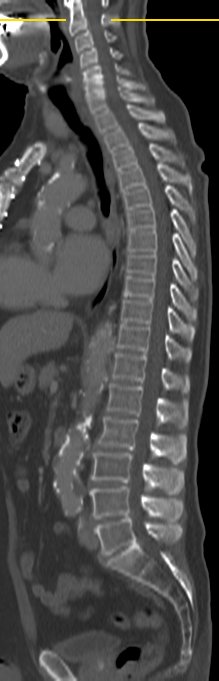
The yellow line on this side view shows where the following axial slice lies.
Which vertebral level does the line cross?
Level: C2.
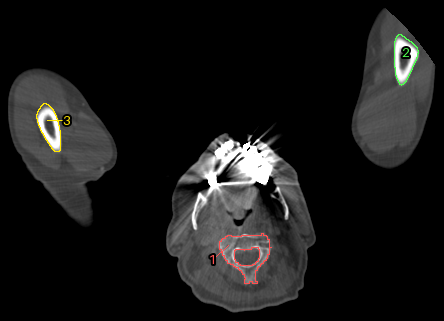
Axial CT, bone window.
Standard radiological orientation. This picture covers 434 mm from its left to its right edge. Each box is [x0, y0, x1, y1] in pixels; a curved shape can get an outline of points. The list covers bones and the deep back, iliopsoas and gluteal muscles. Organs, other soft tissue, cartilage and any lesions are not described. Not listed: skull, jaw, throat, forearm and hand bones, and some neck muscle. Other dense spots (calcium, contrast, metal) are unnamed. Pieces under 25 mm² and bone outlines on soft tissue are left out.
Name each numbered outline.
1: C2 vertebra
2: left humerus
3: right humerus